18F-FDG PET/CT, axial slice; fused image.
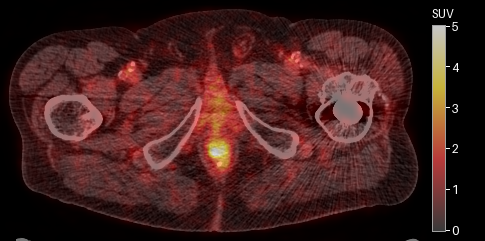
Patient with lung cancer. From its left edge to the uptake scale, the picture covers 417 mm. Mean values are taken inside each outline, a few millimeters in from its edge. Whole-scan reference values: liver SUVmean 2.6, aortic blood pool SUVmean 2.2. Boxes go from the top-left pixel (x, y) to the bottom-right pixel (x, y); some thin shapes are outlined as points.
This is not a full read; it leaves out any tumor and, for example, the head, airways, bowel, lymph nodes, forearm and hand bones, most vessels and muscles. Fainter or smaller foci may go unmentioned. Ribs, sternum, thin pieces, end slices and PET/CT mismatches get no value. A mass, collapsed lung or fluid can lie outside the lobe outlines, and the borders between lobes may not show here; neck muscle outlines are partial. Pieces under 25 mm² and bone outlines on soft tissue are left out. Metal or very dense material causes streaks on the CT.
The slice passes through the pelvis.
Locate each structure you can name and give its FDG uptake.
Left gluteus maximus (243, 149) to (385, 209): SUVmean about 0.6. Right gluteus maximus, (54, 153) to (196, 209), SUVmean about 0.6. Left iliopsoas (309, 69) to (327, 88): SUVmean about 0.8. Right iliopsoas, (87, 78) to (114, 105), SUVmean about 1.0. The left inferior pubic (ischiopubic) ramus and ischium are at outline (234, 100) (245, 104) (263, 123) (296, 133) (293, 156) (283, 159) (264, 148) (238, 116), SUVmean about 0.6. Right inferior pubic (ischiopubic) ramus and ischium, outline (197, 98) (202, 103) (190, 136) (170, 162) (162, 168) (152, 168) (144, 157) (143, 147) (176, 129), SUVmean about 0.7. The left femur is at (315, 72) to (379, 144), SUVmean about 0.5. Right femur, (44, 94) to (102, 141), SUVmean about 0.7.
There is also increased uptake at (210, 146) to (224, 156) (peak over SUV 5, where the scale ends), outside the named organs.